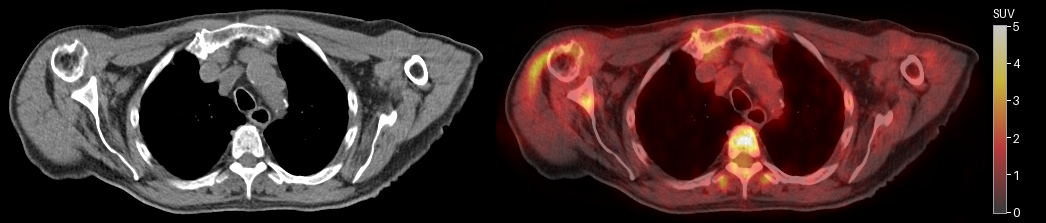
18F-FDG PET/CT, axial view; left: CT; right: fused PET/CT.
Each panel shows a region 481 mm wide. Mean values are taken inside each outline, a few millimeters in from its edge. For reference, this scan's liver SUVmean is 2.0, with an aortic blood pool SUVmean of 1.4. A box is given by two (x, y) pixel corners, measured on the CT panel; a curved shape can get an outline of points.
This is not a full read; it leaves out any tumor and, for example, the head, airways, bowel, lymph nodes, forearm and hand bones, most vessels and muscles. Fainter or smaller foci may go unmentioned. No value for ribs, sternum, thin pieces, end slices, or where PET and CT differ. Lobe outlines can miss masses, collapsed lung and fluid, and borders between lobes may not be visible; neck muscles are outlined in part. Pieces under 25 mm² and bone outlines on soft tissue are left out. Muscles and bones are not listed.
Thoracic level.
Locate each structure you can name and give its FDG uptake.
| Structure | Location | Uptake |
|---|---|---|
| upper lobe of the left lung | (265, 45)-(347, 174) | mean SUV 0.5, well below the liver |
| upper lobe of the right lung | (140, 53)-(244, 178) | mean SUV 0.4, well below the liver |
| aorta | (250, 64)-(272, 89) | - |
Focal uptake in the right arm or shoulder, at (34, 53)-(51, 83): SUV up to 3.8 here. Focal uptake in the right paraspinal muscles, at (224, 178)-(229, 185): SUV up to 3.4 here. Uptake next to a vertebra can come from degenerative change or muscle, though infection, inflammation or a tumor can look alike.